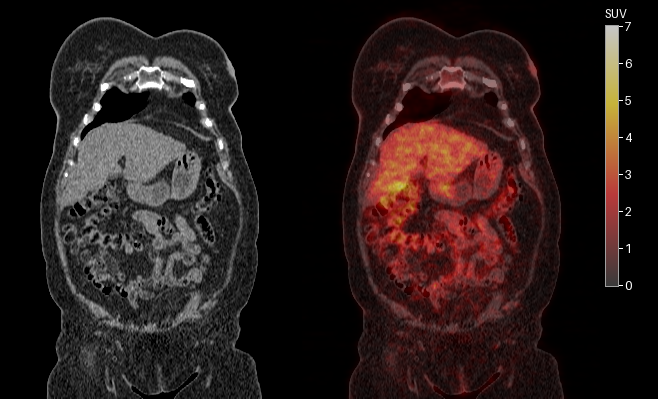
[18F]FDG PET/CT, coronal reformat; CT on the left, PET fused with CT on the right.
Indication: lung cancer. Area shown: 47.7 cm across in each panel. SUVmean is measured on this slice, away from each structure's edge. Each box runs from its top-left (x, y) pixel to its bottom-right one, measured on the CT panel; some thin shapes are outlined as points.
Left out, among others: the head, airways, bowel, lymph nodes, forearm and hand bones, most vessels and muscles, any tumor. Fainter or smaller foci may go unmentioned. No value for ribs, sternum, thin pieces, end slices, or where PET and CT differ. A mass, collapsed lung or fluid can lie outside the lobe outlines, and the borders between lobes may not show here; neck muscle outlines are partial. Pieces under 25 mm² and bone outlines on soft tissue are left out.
The plane lies in the front part of the trunk.
On this slice:
- Liver: (64, 124) to (185, 203); mean SUV 3.0 away from the focus
- Middle lobe of the right lung: outline (112, 90) (117, 90) (124, 96) (143, 96) (145, 94) (143, 108) (135, 111) (122, 121) (104, 121) (99, 125) (93, 126) (81, 136) (85, 127) (92, 123) (101, 110) (103, 97); mean SUV 0.5, well below the liver
- Upper lobe of the left lung: (184, 94) to (193, 102)
- Stomach with its contents: (126, 152) to (200, 205); mean SUV 1.9, below the liver
- Sternum: (136, 66) to (162, 89)
- Right ribs: (101, 84) to (104, 89) and (93, 105) to (96, 110) and (83, 114) to (88, 125) and (74, 137) to (77, 143)
Focal uptake at the edge of the liver, at (92, 182) to (102, 190): SUV up to 5.6 here.